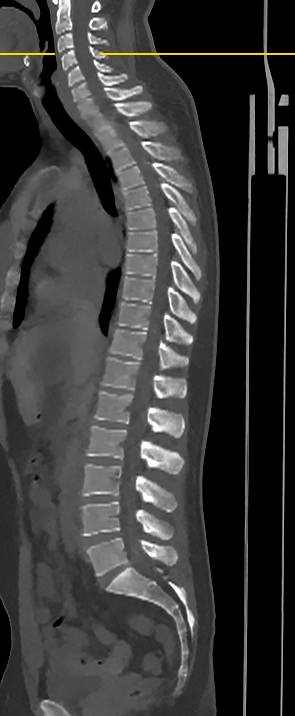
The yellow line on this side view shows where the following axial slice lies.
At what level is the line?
The line runs through the body of C4.
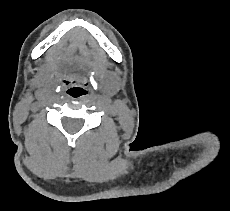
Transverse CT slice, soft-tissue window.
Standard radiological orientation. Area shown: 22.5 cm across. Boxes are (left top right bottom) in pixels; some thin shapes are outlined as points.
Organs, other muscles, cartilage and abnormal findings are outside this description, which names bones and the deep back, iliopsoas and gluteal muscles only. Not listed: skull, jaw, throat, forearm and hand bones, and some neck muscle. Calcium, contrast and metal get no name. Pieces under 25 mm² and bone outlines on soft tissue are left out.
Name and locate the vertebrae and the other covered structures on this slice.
| Structure | Location |
|---|---|
| C4 vertebra | (47 104 104 151) |